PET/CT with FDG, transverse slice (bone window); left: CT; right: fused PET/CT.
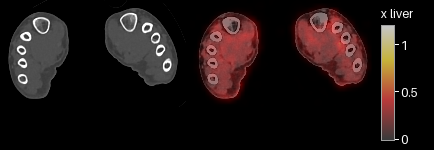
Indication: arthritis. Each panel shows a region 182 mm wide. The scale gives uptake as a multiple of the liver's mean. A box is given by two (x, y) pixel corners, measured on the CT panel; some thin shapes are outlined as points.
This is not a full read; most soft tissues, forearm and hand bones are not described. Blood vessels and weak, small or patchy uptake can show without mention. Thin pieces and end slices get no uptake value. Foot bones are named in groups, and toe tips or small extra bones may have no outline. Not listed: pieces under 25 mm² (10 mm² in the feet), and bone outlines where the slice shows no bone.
Ankle or foot level.
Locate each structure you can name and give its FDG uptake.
Anatomy and uptake:
- Left metatarsal bones: (140, 21)-(165, 57) and (120, 12)-(137, 33) and (163, 58)-(171, 71); mean uptake 0.1 times the liver's
- Right metatarsal bones: (15, 30)-(31, 69) and (32, 17)-(50, 34) and (17, 72)-(27, 85); mean uptake 0.1 times the liver's